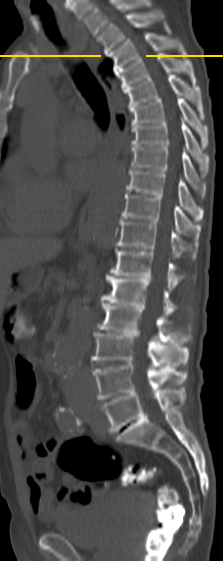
The yellow line on this side view shows where the following axial slice lies.
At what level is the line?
The line crosses the T3 vertebral body.
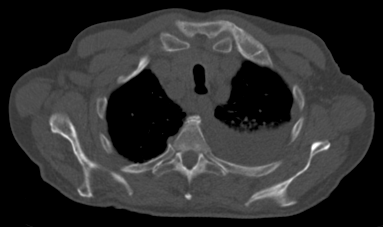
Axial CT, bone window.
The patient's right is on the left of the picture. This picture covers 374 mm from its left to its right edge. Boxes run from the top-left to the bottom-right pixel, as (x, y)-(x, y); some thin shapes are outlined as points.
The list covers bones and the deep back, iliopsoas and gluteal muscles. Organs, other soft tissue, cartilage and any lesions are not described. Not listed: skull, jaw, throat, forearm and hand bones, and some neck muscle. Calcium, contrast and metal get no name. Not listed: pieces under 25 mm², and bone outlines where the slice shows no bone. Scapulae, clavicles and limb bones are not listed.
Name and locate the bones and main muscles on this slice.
The T3 vertebra is at (173, 117)-(206, 150). Part of T4: (153, 153)-(225, 179). The left 1st rib is at (239, 32)-(272, 67). The left 2nd rib is at (293, 85)-(303, 108). Left 3rd rib: (289, 117)-(303, 144). The left 4th rib is at outline (208, 149) (223, 161) (250, 168) (280, 162) (265, 175) (244, 175) (228, 172) (223, 165) (212, 162) (206, 154). Right 1st rib: outline (155, 40) (158, 43) (145, 67) (125, 82) (118, 82) (119, 77) (130, 75) (124, 74) (123, 71) (141, 59). Right 2nd rib: (96, 97)-(106, 118). Right 3rd rib at (101, 134)-(111, 153). Right 4th rib at outline (169, 144) (173, 147) (171, 156) (152, 169) (145, 172) (123, 170) (124, 166) (146, 163) (157, 158) (167, 150). The sternum is at (174, 20)-(233, 39). The left deep back muscles are at (193, 174)-(225, 198). Right deep back muscles: (152, 173)-(185, 196).